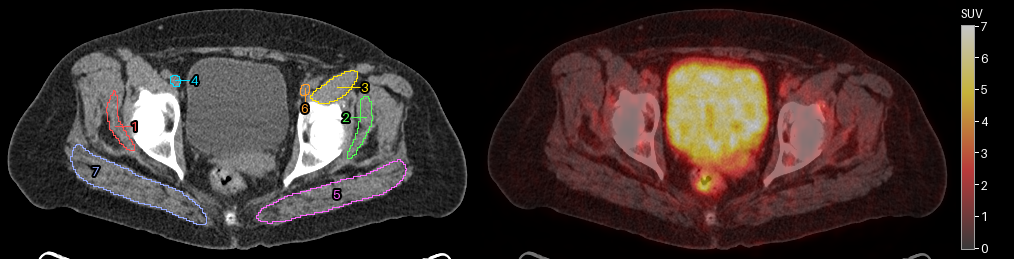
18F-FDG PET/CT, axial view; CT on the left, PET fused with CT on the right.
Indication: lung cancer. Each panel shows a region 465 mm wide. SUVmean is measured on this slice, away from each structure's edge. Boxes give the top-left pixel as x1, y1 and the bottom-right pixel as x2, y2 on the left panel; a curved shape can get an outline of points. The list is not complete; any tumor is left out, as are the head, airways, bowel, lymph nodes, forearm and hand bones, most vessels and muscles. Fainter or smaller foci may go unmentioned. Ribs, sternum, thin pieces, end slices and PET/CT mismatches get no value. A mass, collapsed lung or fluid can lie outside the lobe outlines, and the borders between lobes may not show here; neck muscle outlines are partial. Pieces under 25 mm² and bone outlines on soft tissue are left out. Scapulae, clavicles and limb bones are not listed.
Pelvis.
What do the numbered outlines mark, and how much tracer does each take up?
1: right gluteus minimus, SUVmean 1.2
2: left gluteus minimus, SUVmean 1.0
3: left iliopsoas, SUVmean 1.1
4: right iliac or femoral vein
5: left gluteus maximus, SUVmean 0.7
6: left iliac or femoral vein
7: right gluteus maximus, SUVmean 0.7
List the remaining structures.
Left iliac or femoral artery: x1=309 y1=78 x2=319 y2=87
Right iliac or femoral artery: x1=161 y1=70 x2=171 y2=78
Left gluteus medius: x1=361 y1=98 x2=397 y2=167; SUVmean 1.0
Right gluteus medius: x1=78 y1=78 x2=112 y2=150; SUVmean 0.8
Right iliopsoas: x1=127 y1=59 x2=169 y2=92; SUVmean 0.9
Left hip bone: x1=284 y1=102 x2=343 y2=186; SUVmean 1.1
Right hip bone: x1=133 y1=90 x2=180 y2=175; SUVmean 1.2
Coccyx or lowest sacrum: x1=226 y1=213 x2=234 y2=223
Further areas of uptake in the abdomen or pelvis: x1=187 y1=64 x2=286 y2=159 and x1=219 y1=177 x2=229 y2=189; highest among them: peak above SUV 7, the top of the scale.